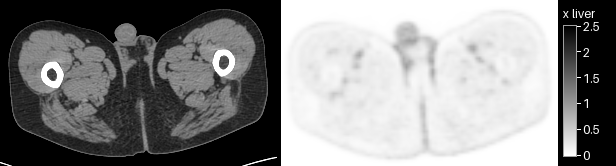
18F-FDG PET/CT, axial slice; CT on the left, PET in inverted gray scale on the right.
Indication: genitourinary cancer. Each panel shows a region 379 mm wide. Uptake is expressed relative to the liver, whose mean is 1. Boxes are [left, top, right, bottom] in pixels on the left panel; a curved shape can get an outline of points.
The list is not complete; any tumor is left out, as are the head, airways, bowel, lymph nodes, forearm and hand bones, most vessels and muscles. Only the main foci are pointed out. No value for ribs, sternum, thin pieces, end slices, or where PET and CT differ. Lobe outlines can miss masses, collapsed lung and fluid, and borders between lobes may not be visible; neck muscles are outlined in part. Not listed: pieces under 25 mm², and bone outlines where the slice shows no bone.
Level of the upper thighs, below the pelvic bones.
The left gluteus maximus is at [179, 87, 237, 135], mean uptake 0.2 times the liver's. The right gluteus maximus is at [42, 102, 109, 140], mean uptake 0.2 times the liver's. The left femur is at [212, 49, 234, 76], mean uptake 0.1 times the liver's. The right femur is at [41, 61, 63, 88], mean uptake 0.1 times the liver's.